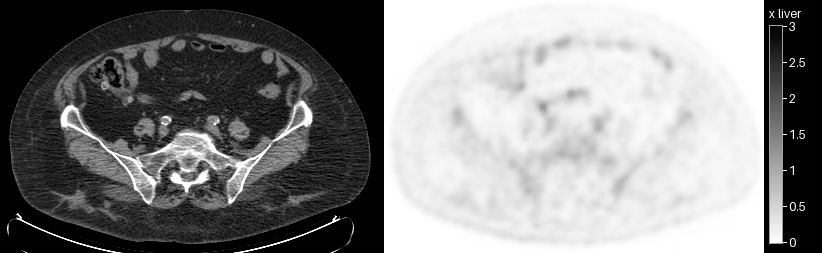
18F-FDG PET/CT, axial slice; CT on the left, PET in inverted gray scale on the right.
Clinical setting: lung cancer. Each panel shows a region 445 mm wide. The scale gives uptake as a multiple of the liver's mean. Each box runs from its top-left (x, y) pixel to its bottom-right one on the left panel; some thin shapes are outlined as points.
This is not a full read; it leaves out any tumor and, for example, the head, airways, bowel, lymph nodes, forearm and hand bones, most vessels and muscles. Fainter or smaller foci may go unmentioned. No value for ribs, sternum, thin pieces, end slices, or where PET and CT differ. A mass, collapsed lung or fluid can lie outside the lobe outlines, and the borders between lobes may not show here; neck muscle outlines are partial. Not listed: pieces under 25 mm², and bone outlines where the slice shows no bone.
Pelvic level.
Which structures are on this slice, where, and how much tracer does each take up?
Structures:
- Left iliac artery: (207, 116) to (218, 124)
- Right iliac artery: (160, 116) to (170, 125)
- Left iliac vein: (206, 124) to (220, 136)
- Right iliac vein: (159, 126) to (168, 136)
- Left deep back muscles: (192, 183) to (223, 208); mean uptake 0.3 times the liver's
- Right deep back muscles: (155, 186) to (182, 207); mean uptake 0.2 times the liver's
- Left gluteus maximus: (247, 187) to (265, 196)
- Right gluteus maximus: (101, 185) to (136, 201); mean uptake 0.3 times the liver's
- Left gluteus medius: (247, 127) to (307, 185); mean uptake 0.3 times the liver's
- Right gluteus medius: outline (69, 130) (85, 138) (123, 169) (130, 178) (130, 184) (119, 183) (84, 166) (68, 150) (64, 135); mean uptake 0.3 times the liver's
- Left psoas: (228, 121) to (247, 139); mean uptake 0.3 times the liver's
- Left iliacus: (245, 138) to (269, 156)
- Right psoas: (136, 119) to (154, 135); mean uptake 0.4 times the liver's
- Right iliacus: (110, 141) to (133, 154)
- Left ilium: outline (301, 101) (311, 113) (310, 123) (274, 142) (251, 167) (241, 190) (229, 203) (227, 183) (240, 163) (262, 152) (287, 128) (295, 105); mean uptake 0.6 times the liver's
- Right ilium: outline (70, 105) (77, 109) (81, 122) (92, 134) (118, 154) (136, 159) (141, 170) (155, 182) (154, 196) (150, 203) (134, 188) (127, 170) (98, 141) (74, 128) (62, 126) (60, 117); mean uptake 0.6 times the liver's
- Sacrum: (137, 133) to (239, 176) and outline (204, 171) (206, 171) (207, 179) (203, 182) (190, 185) (187, 192) (180, 183) (172, 181) (170, 177) (173, 173) (176, 173) (184, 182) (190, 182) (194, 181) and (181, 168) to (192, 171); mean uptake 0.7 times the liver's